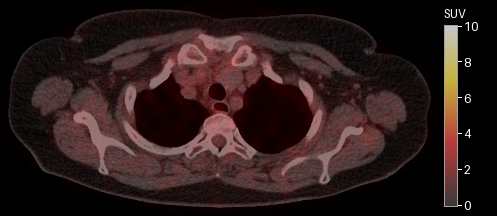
PET/CT with FDG, transverse slice; fused image.
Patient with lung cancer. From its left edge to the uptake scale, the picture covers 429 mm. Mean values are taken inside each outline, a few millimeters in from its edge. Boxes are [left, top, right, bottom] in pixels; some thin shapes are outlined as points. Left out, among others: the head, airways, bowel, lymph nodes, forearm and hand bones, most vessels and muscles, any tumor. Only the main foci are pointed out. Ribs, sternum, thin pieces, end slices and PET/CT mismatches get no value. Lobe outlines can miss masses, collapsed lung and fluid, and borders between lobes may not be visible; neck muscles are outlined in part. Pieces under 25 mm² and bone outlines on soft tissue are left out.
Level of the thoracic inlet.
[{"structure": "upper lobe of the left lung", "location": "[235, 77, 309, 151]", "uptake": "mean SUV 0.6"}, {"structure": "upper lobe of the right lung", "location": "[136, 78, 206, 145]", "uptake": "mean SUV 0.6"}, {"structure": "left lobe of the thyroid", "location": "[218, 69, 242, 91]", "uptake": "mean SUV 1.3"}, {"structure": "left paraspinal muscles", "location": "[222, 154, 251, 176]", "uptake": "mean SUV 0.8"}, {"structure": "right paraspinal muscles", "location": "[184, 152, 214, 174]", "uptake": "mean SUV 0.9"}, {"structure": "left clavicle", "location": "[231, 44, 256, 66]", "uptake": "mean SUV 1.5"}, {"structure": "right clavicle", "location": "[176, 43, 206, 65]", "uptake": "mean SUV 1.6"}, {"structure": "left scapula", "location": "outline 347,126 360,127 362,130 359,134 349,135 329,160 327,181 320,181 323,166 319,159 311,159 309,155 291,164 308,152 313,157 333,149"}, {"structure": "right scapula", "location": "outline 82,109 94,117 105,134 129,150 108,146 103,157 106,173 99,169 100,158 89,129 73,118", "uptake": "mean SUV 1.2"}, {"structure": "sternum", "location": "[198, 35, 241, 51]"}, {"structure": "vertebrae (parts of two levels)", "location": "[204, 114, 234, 131] and outline 228,132 231,132 232,141 246,149 251,154 251,158 245,159 231,150 219,154 227,144 227,137 222,134 and [185, 134, 217, 158]"}, {"structure": "right ribs", "location": "[150, 57, 175, 88] and [125, 88, 135, 111] and outline 125,123 147,142 162,148 178,148 193,140 202,130 204,134 198,143 185,152 156,153 141,147 130,136"}, {"structure": "left ribs", "location": "[264, 66, 280, 82] and [299, 80, 312, 102] and [307, 111, 320, 139] and [234, 129, 256, 153]"}]